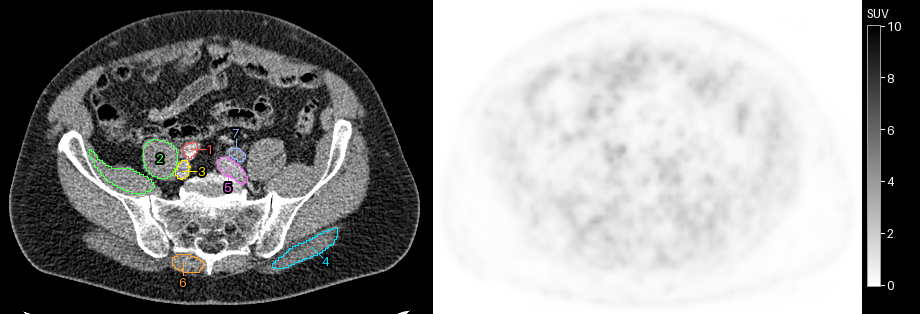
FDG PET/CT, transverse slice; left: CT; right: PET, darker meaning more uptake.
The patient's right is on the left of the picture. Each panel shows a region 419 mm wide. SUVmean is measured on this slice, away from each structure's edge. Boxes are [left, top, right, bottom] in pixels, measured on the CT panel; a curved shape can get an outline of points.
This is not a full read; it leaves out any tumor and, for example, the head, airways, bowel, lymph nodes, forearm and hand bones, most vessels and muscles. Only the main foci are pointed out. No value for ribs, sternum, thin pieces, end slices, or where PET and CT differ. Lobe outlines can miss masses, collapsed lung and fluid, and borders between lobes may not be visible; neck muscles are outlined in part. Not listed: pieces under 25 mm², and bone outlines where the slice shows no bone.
The slice passes through the pelvis.
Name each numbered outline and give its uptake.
1: right iliac artery
2: right psoas and iliacus, SUVmean about 0.7
3: right iliac vein
4: left gluteus maximus, SUVmean about 0.5
5: left iliac vein, SUVmean about 1.7
6: right deep back muscles, SUVmean about 1.0
7: left iliac artery
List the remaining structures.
Left deep back muscles: [220, 257, 245, 272]; SUVmean about 1.2
Right gluteus maximus: [81, 229, 147, 267]; SUVmean about 0.6
Left gluteus medius: outline 355,142 362,145 367,159 367,181 359,201 344,215 308,235 294,238 289,233 301,209 345,173; SUVmean about 0.8
Right gluteus medius: [58, 160, 133, 236]; SUVmean about 0.7
Left iliopsoas: [246, 131, 331, 193]; SUVmean about 0.8
Left ilium: outline 338,119 350,123 350,136 339,168 294,212 279,250 271,256 261,256 258,242 261,229 272,213 272,197 274,194 283,199 300,196 320,179 328,167 335,120; SUVmean about 1.4
Right ilium: outline 72,129 82,137 88,161 103,182 126,196 137,199 148,196 151,218 167,240 165,255 152,256 144,252 138,244 134,222 123,203 83,175 66,152 60,150 61,139; SUVmean about 1.3
Sacrum: [151, 191, 270, 272]; SUVmean about 1.2
Vertebra: [192, 174, 231, 182]